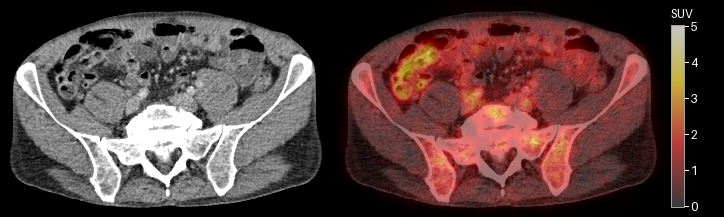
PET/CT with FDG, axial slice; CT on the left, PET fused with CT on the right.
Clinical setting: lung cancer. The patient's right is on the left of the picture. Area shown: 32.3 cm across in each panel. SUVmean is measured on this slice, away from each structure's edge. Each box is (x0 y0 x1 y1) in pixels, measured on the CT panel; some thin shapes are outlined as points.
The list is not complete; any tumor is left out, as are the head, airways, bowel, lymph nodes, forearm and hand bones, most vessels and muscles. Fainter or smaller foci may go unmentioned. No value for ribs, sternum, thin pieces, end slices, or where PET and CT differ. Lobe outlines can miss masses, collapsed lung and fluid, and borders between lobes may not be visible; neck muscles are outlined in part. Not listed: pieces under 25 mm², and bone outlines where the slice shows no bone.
Pelvic level.
Outlined structures:
Right iliac artery: (138 87 146 98)
Left iliac vein: (172 93 197 111); SUVmean about 2.0
Right iliac vein: (126 96 140 112)
Left deep back muscles: (172 170 206 198); SUVmean about 0.7
Right deep back muscles: (123 175 160 202); SUVmean about 0.8
Left gluteus maximus: (237 156 285 191); SUVmean about 0.4
Right gluteus maximus: (47 167 91 197); SUVmean about 0.5
Left gluteus medius: (238 81 311 163); SUVmean about 0.8
Right gluteus medius: outline 16,90 22,92 88,156 91,169 86,174 73,171 36,145 16,112 13,101; SUVmean about 0.6
Left iliopsoas: (197 70 285 121); SUVmean about 0.8
Right iliopsoas: (43 82 123 134); SUVmean about 0.7
Left ilium: outline 297,53 311,62 309,74 268,114 240,135 232,153 232,165 236,169 234,178 231,186 223,194 218,194 207,177 206,166 223,134 223,126 237,126 265,112 280,95 292,56; SUVmean about 1.8
Right ilium: outline 26,62 34,64 40,91 51,111 72,129 102,139 106,152 120,172 119,188 112,202 103,200 90,182 93,164 83,142 55,121 20,85 16,72; SUVmean about 1.7
Sacrum: (103 124 222 186); SUVmean about 1.8
Vertebra: (132 106 187 131); SUVmean about 2.2